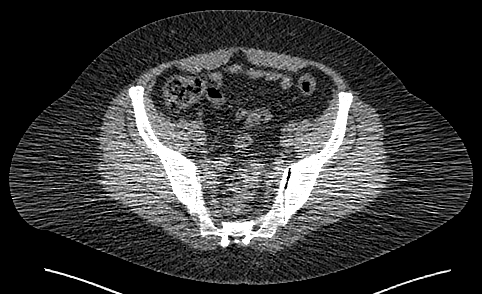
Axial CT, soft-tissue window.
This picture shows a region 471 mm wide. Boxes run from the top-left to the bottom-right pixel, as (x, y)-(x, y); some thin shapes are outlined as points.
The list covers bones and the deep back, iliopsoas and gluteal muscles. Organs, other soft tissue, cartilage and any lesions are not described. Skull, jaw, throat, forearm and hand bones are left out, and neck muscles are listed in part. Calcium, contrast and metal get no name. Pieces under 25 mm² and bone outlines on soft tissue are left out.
Pelvic level.
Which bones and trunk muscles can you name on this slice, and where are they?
| Structure | Location |
|---|---|
| left ilium | outline (341, 92) (352, 96) (342, 141) (317, 173) (308, 198) (286, 222) (284, 193) (290, 170) (293, 164) (314, 155) (326, 145) (343, 112) |
| right ilium | outline (136, 86) (143, 89) (143, 108) (152, 132) (194, 166) (197, 182) (194, 211) (190, 212) (176, 197) (163, 162) (139, 134) (129, 95) (130, 87) |
| sacrum | outline (284, 170) (286, 180) (282, 203) (285, 223) (276, 226) (271, 237) (255, 235) (244, 243) (242, 235) (229, 234) (229, 242) (223, 246) (220, 235) (201, 234) (200, 218) (195, 212) (198, 184) (212, 225) (222, 229) (223, 221) (255, 221) (266, 215) (275, 203) |
| left gluteus maximus | outline (377, 176) (382, 179) (379, 191) (359, 208) (316, 226) (292, 242) (280, 243) (278, 235) (298, 219) (333, 199) (349, 195) |
| right gluteus maximus | outline (107, 176) (123, 179) (185, 215) (197, 230) (197, 242) (184, 242) (130, 208) (110, 189) |
| left gluteus medius | (321, 110)-(382, 194) |
| right gluteus medius | (99, 112)-(168, 192) |
| left gluteus minimus | (335, 102)-(360, 158) |
| right gluteus minimus | outline (124, 99) (128, 101) (138, 134) (154, 153) (154, 158) (130, 140) (124, 126) |
| left iliopsoas | (287, 93)-(342, 155) |
| right iliopsoas | (146, 101)-(197, 151) |